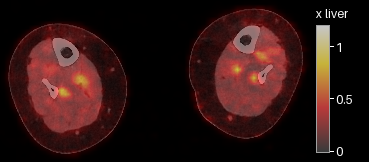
18F-FDG PET/CT, axial slice; fused image.
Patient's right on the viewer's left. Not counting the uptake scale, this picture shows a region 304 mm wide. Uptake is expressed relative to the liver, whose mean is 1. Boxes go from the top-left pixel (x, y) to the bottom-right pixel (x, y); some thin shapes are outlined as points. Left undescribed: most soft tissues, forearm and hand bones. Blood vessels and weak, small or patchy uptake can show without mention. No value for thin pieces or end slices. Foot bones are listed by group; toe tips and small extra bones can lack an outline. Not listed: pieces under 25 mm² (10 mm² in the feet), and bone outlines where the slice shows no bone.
The slice passes through the lower legs.
Left fibula: (258, 65) to (273, 82). The right fibula is at (42, 77) to (58, 98). The left tibia is at (234, 23) to (260, 53), about 0.1 x liver. Right tibia, (52, 37) to (78, 67), about 0.1 x liver.